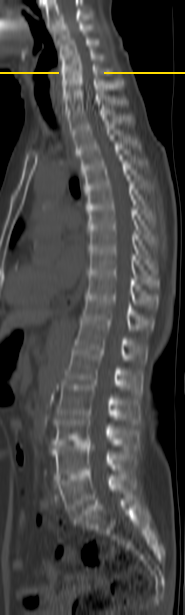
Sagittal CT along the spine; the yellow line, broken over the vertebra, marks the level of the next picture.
The line runs through the body of C6.
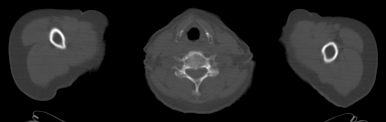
CT, axial slice, bone window.
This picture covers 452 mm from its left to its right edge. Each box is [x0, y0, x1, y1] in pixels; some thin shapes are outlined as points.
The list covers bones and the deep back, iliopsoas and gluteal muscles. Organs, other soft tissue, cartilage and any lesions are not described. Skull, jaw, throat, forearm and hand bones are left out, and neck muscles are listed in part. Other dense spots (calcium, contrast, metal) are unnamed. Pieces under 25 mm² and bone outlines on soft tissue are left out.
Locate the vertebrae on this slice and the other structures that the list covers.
C6 vertebra at outline 190,52 200,52 205,57 214,55 217,64 214,66 214,61 208,60 211,68 218,73 209,75 200,82 198,95 192,92 196,88 195,84 187,77 177,76 172,68 176,58 181,59. Left humerus: [321, 40, 338, 62]. Right humerus: [48, 27, 65, 48]. Left deep back muscles (part): [202, 80, 219, 96]. Right deep back muscles (part): [171, 82, 188, 93].